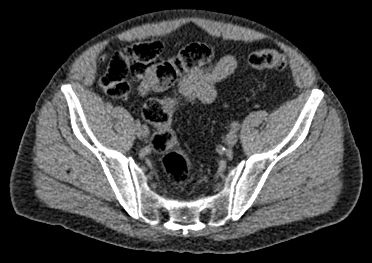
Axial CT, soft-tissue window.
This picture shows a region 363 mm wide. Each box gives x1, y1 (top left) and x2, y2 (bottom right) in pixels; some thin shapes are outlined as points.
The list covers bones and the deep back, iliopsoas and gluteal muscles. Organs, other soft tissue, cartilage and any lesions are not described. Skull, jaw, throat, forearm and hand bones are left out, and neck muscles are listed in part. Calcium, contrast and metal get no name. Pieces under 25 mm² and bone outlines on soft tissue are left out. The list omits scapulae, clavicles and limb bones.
Pelvic level.
The left hip bone is at outline 313,89 319,89 323,96 315,106 303,141 270,168 249,207 233,219 234,194 245,162 251,155 269,151 284,138 310,102. Right hip bone: outline 63,85 72,88 90,130 108,148 126,157 135,191 135,215 130,215 120,204 102,163 74,133. Sacrum at outline 131,163 141,169 150,191 162,199 180,203 216,196 225,188 230,172 241,166 233,185 229,218 222,224 210,225 213,208 203,207 198,219 204,227 198,230 188,228 183,233 182,228 168,228 163,224 170,221 170,212 164,205 159,205 155,208 158,222 150,224 139,216. Left gluteus maximus: outline 326,184 337,184 337,195 333,196 329,208 309,212 300,220 264,224 263,228 255,228 254,233 234,233 247,217 254,217 259,209 267,209 268,204 300,200 301,196 317,192. Right gluteus maximus: outline 35,175 46,175 51,184 63,184 68,192 80,192 81,196 104,204 105,209 125,213 129,224 134,225 138,233 118,233 117,228 101,224 100,220 89,220 80,212 51,208 51,204 43,203 39,192 35,191. Left gluteus medius at x1=264 y1=117 x2=342 y2=199. The right gluteus medius is at x1=35 y1=109 x2=109 y2=195. Left gluteus minimus at outline 318,105 329,105 329,120 325,121 317,145 305,149 300,158 284,162 284,154 296,150 305,141 309,125 314,124 314,109. The right gluteus minimus is at outline 56,96 63,100 63,112 67,113 71,133 80,138 80,145 92,154 92,162 85,158 84,153 68,149 64,138 56,133 56,117 51,116 51,100. Left iliopsoas: x1=239 y1=88 x2=308 y2=153. The right iliopsoas is at x1=76 y1=88 x2=134 y2=149.